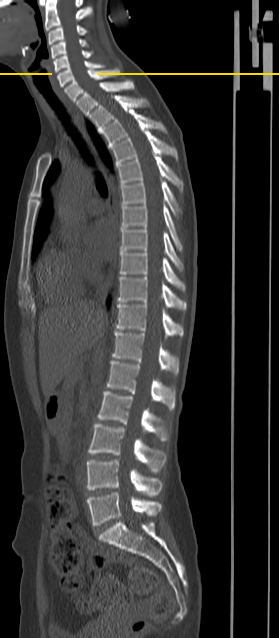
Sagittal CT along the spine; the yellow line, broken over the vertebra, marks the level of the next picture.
The slice is at C6.
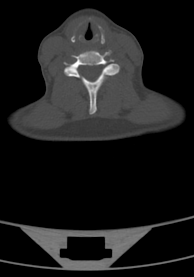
Transverse CT slice, bone window.
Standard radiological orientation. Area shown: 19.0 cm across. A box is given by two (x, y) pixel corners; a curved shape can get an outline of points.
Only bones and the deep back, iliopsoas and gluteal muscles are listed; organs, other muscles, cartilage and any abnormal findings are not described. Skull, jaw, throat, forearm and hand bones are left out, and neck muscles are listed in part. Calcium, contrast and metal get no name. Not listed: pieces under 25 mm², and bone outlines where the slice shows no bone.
[{"structure": "C6 vertebra", "location": "(64, 50)-(110, 76)"}, {"structure": "part of C7", "location": "outline (110, 63) (117, 63) (120, 69) (104, 76) (95, 96) (95, 112) (90, 113) (90, 94) (82, 82) (82, 77) (88, 82) (95, 82)"}, {"structure": "left deep back muscles (part)", "location": "(99, 93)-(118, 113)"}, {"structure": "right deep back muscles (part)", "location": "(65, 94)-(83, 113)"}]